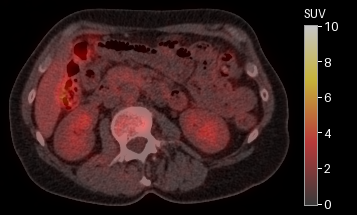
18F-FDG PET/CT, axial slice; PET fused with CT.
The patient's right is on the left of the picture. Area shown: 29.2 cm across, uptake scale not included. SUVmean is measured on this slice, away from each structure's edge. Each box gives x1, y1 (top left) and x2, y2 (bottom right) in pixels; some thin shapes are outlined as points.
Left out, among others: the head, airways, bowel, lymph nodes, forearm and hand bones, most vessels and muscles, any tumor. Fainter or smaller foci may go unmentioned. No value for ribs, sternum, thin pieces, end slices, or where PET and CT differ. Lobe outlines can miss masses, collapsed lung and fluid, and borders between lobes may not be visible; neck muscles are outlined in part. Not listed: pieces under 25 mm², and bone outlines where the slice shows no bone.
The slice passes through the abdomen.
Structures:
- Left kidney: x1=180 y1=110 x2=228 y2=152; mean SUV 2.4
- Right kidney: x1=54 y1=105 x2=97 y2=160; mean SUV 2.3
- Liver: x1=35 y1=47 x2=70 y2=137; mean SUV 1.9
- Pancreas: x1=109 y1=68 x2=133 y2=78
- Aorta: x1=120 y1=84 x2=139 y2=101; mean SUV 1.4
- IVC: x1=103 y1=90 x2=119 y2=107
- Left paraspinal muscles: x1=154 y1=147 x2=203 y2=189; mean SUV 0.5
- Right paraspinal muscles: x1=80 y1=164 x2=142 y2=194; mean SUV 0.8
- Left psoas muscle: x1=155 y1=114 x2=177 y2=137
- Right psoas muscle: x1=100 y1=121 x2=116 y2=155; mean SUV 0.9
- Vertebrae (parts of two levels): x1=111 y1=107 x2=163 y2=160 and x1=143 y1=178 x2=150 y2=184; mean SUV 2.4
- Right ribs: x1=29 y1=90 x2=34 y2=101 and x1=37 y1=131 x2=43 y2=144
- Left ribs: x1=248 y1=67 x2=256 y2=75 and x1=260 y1=88 x2=267 y2=100 and x1=248 y1=128 x2=257 y2=141
There is also increased uptake at x1=59 y1=88 x2=68 y2=103 (SUV up to 4.5 here).